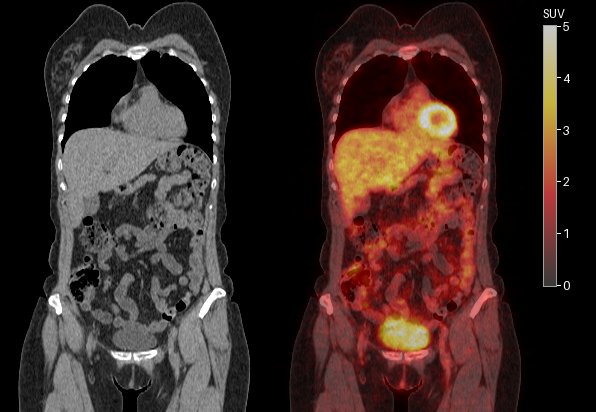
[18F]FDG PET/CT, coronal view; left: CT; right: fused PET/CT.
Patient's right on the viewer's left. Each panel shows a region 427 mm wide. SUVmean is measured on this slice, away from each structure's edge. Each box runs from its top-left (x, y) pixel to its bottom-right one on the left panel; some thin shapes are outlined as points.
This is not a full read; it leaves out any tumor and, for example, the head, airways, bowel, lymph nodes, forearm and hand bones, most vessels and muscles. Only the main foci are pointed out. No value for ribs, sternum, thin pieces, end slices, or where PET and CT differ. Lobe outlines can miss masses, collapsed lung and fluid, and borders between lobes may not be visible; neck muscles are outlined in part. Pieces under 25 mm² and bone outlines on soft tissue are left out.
The plane lies in the front part of the trunk.
Outlined structures:
- Urinary bladder: (112, 330) to (156, 349); peak SUV 5.0 in this picture
- Gallbladder: (84, 195) to (98, 214); SUVmean 1.6, below the liver
- Liver: (62, 127) to (178, 226); SUVmean 2.9
- Left lower lobe: (185, 122) to (211, 158); SUVmean 0.5, well below the liver
- Right lower lobe: (61, 135) to (68, 149)
- Right middle lobe: (65, 94) to (120, 134); SUVmean 0.4, well below the liver
- Left upper lobe: (141, 52) to (211, 130); SUVmean 0.5, well below the liver
- Right upper lobe: (71, 56) to (135, 96); SUVmean 0.4, well below the liver
- Pancreas: (134, 174) to (155, 188); SUVmean 1.4, below the liver
- Stomach: (157, 150) to (180, 171) and (115, 184) to (135, 194); SUVmean 2.2, below the liver
- Myocardium: (151, 103) to (187, 138); above SUV 5, the top of the scale
- Right atrium: (113, 96) to (126, 121)
- Left ventricle: (158, 109) to (181, 134); SUVmean 3.5, above the liver
- Right ventricle: (124, 86) to (161, 136); SUVmean 2.4, below the liver
- Left external iliac or femoral artery: (172, 326) to (176, 340)
- Left femoral artery: (177, 352) to (178, 357)
- Right external iliac or femoral artery: (87, 333) to (91, 353)
- Left external iliac or femoral vein: (167, 333) to (175, 359)
- Portal and splenic vein: (106, 165) to (111, 169)
- Pulmonary artery: (150, 86) to (154, 89)
- Left gluteus medius: (210, 307) to (225, 336); SUVmean 0.9
- Left gluteus minimus: (205, 303) to (218, 330); SUVmean 0.8
- Left iliopsoas: (177, 296) to (206, 362); SUVmean 0.9
- Right iliopsoas: (63, 311) to (83, 349); SUVmean 0.8
- Left ilium: outline (214, 288) (221, 288) (225, 293) (220, 297) (213, 299) (209, 303) (206, 312) (201, 317) (199, 313); SUVmean 1.6
- Left pubic bone near the pubic tubercle: (133, 350) to (156, 360); SUVmean 1.7
- Right ilium: (49, 294) to (61, 314); SUVmean 1.4
- Right pubic bone near the pubic tubercle: (112, 352) to (129, 360); SUVmean 1.7
- Sternum: (127, 45) to (146, 59)
- Right ribs: (84, 66) to (88, 70) and (71, 79) to (76, 85) and (66, 96) to (68, 102) and (62, 114) to (65, 121) and (59, 135) to (62, 141) and (59, 161) to (61, 169) and (60, 184) to (64, 190)
- Left ribs: (169, 51) to (175, 55) and (189, 64) to (195, 70) and (201, 79) to (204, 85) and (208, 97) to (212, 104) and (212, 114) to (215, 121) and (212, 133) to (214, 141) and (213, 155) to (215, 164) and (212, 180) to (215, 188)
On PET there is increased uptake at (116, 320) to (128, 327), (116, 326) to (135, 336) and (134, 328) to (155, 345), in or next to the urinary bladder (brightest of these: peak above SUV 5, the top of the scale).